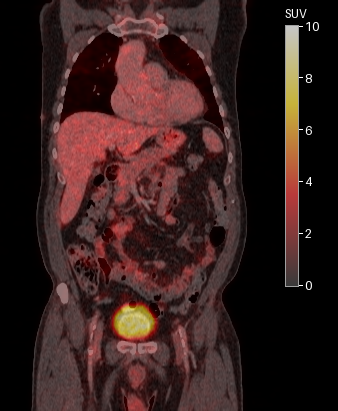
18F-FDG PET/CT, coronal reformat; fused image.
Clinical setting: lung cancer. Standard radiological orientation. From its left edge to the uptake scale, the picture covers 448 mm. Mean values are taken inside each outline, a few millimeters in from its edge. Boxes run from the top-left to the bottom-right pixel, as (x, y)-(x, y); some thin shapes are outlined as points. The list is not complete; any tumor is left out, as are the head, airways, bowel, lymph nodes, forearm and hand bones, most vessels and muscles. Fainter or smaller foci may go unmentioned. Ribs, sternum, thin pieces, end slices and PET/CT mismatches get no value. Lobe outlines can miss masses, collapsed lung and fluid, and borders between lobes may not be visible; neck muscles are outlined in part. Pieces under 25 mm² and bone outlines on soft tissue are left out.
The plane lies in the middle of the trunk.
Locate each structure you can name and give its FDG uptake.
Outlined structures:
- Bladder: (117, 312)-(149, 339); SUV up to 9.0 here
- Gallbladder: (92, 167)-(99, 174)
- Liver: outline (76, 113) (100, 113) (111, 118) (118, 118) (134, 126) (165, 128) (148, 136) (133, 152) (132, 159) (123, 159) (122, 152) (119, 151) (115, 142) (107, 145) (104, 148) (104, 157) (92, 161) (92, 172) (86, 180) (85, 189) (74, 217) (67, 222) (62, 222) (59, 210) (66, 178) (57, 160) (56, 137) (58, 129) (65, 118); mean SUV 2.6
- Lower lobe of the left lung: (213, 120)-(222, 130)
- Middle lobe of the right lung: (61, 81)-(114, 119); mean SUV 0.6, well below the liver
- Upper lobe of the left lung: outline (164, 36) (175, 36) (181, 39) (187, 47) (198, 54) (209, 79) (212, 97) (217, 105) (220, 119) (215, 121) (205, 119) (204, 116) (209, 107) (204, 96) (194, 81) (186, 76) (184, 72) (174, 67) (164, 55) (160, 46) (160, 41); mean SUV 0.8, well below the liver
- Upper lobe of the right lung: (68, 34)-(121, 83); mean SUV 0.8, well below the liver
- Pancreas: outline (149, 146) (175, 148) (176, 151) (153, 162) (146, 172) (141, 170) (129, 182) (129, 198) (122, 205) (116, 204) (113, 198) (113, 191) (122, 167) (141, 150); mean SUV 2.1, below the liver
- Spleen: (202, 128)-(222, 151); mean SUV 1.8, below the liver
- Stomach with its contents: (155, 128)-(185, 147); mean SUV 2.7, similar to the liver
- Heart muscle: (150, 79)-(202, 123); mean SUV 1.8, below the liver
- Right atrium: (109, 83)-(139, 121); mean SUV 1.9, below the liver
- Left ventricle: (164, 84)-(196, 117); mean SUV 1.9, below the liver
- Right ventricle: (136, 103)-(161, 125); mean SUV 2.0, below the liver
- Aorta: (115, 39)-(151, 98); mean SUV 2.1, below the liver
- Left external iliac or femoral artery: (178, 325)-(187, 354)
- Right iliac or femoral artery: (89, 315)-(97, 331)
- Right femoral artery: (89, 345)-(91, 354)
- Left external iliac or femoral vein: (172, 332)-(182, 356); mean SUV 1.4, below the liver
- Right external iliac or femoral vein: (92, 321)-(102, 354); mean SUV 1.7, below the liver
- Portal or splenic vein: (108, 145)-(114, 151)
- Pulmonary trunk: (144, 62)-(165, 87); mean SUV 1.9, below the liver
- Left iliopsoas muscle: (193, 308)-(212, 348); mean SUV 0.7
- Right iliopsoas muscle: (68, 302)-(86, 348); mean SUV 0.7
- Left pubis: (138, 342)-(156, 354); mean SUV 1.5
- Right pubic bone near the pubic tubercle: (117, 342)-(135, 354); mean SUV 1.6
- Right iliac bone: (56, 282)-(67, 303); mean SUV 0.9
- Left clavicle: (157, 15)-(162, 20)
- Sternum: (119, 17)-(156, 37)
- Right ribs: (107, 24)-(111, 31) and (87, 36)-(92, 42) and (72, 53)-(77, 61) and (65, 69)-(69, 78) and (61, 86)-(65, 95) and (57, 103)-(61, 113) and (54, 122)-(57, 132) and (53, 148)-(55, 157) and (57, 171)-(63, 181)
- Left ribs: (180, 36)-(186, 42) and (197, 51)-(203, 59) and (206, 66)-(210, 74) and (213, 86)-(217, 97) and (218, 105)-(223, 115) and (224, 128)-(229, 136) and (229, 152)-(231, 160) and (224, 175)-(229, 183)
On PET there is increased uptake at (112, 304)-(154, 339), in or next to the bladder (SUV up to 9.0 here).